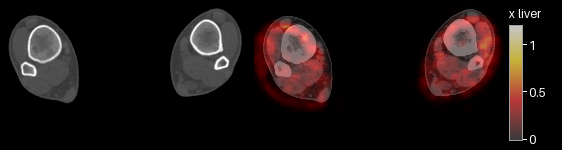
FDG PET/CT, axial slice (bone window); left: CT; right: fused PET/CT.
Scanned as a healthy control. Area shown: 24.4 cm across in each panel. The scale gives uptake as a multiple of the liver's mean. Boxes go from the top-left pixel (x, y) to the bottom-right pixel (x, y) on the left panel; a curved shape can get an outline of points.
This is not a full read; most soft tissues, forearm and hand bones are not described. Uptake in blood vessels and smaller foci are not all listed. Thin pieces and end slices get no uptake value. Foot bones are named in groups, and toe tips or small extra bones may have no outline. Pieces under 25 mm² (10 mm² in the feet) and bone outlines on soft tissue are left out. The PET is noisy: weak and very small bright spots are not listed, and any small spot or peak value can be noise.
Lower legs.
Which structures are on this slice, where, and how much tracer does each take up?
Anatomy and uptake:
- Left fibula: (214, 55) to (229, 70)
- Right fibula: (20, 61) to (37, 76)
- Left tibia: (189, 19) to (223, 56); mean uptake 0.1 times the liver's
- Right tibia: (27, 24) to (62, 64); mean uptake 0.2 times the liver's